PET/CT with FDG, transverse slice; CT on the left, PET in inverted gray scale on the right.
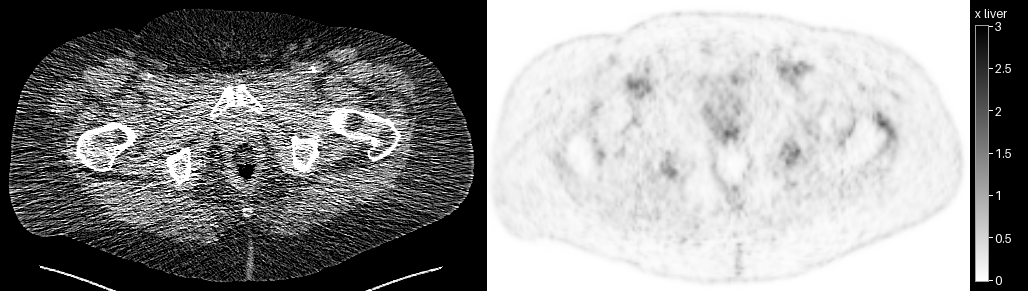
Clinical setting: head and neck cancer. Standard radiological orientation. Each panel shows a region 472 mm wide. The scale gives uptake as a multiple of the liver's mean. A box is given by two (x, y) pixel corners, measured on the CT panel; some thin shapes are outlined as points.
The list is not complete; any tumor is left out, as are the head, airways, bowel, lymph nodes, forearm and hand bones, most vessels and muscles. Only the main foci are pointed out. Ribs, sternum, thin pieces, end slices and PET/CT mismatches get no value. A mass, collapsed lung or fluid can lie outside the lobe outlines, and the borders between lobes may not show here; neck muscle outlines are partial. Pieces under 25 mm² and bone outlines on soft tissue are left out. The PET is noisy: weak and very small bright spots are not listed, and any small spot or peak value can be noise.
Pelvis.
| Structure | Location | Uptake |
|---|---|---|
| left femoral artery | (311, 62)-(321, 72) | - |
| left gluteus maximus | (267, 160)-(398, 235) | about 0.3 x liver |
| right gluteus maximus | (82, 177)-(219, 243) | about 0.3 x liver |
| left iliopsoas muscle | (327, 74)-(361, 102) | about 0.2 x liver |
| right iliopsoas muscle | (116, 93)-(139, 121) | about 0.2 x liver |
| left ischium | (291, 136)-(319, 172) | about 1.0 x liver |
| left pubis | (236, 85)-(263, 113) | about 0.7 x liver |
| right ischium | (167, 147)-(190, 186) | about 0.8 x liver |
| right pubis | (211, 86)-(234, 118) | about 0.6 x liver |
| coccyx or lowest sacrum | (244, 208)-(250, 215) | - |
| left femur | (327, 108)-(400, 159) | about 0.3 x liver |
| right femur | (75, 122)-(136, 171) | about 0.2 x liver |